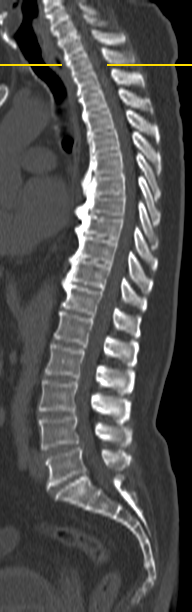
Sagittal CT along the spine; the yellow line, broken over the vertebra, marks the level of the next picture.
The line runs through the body of T1.
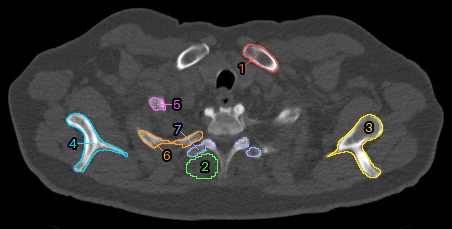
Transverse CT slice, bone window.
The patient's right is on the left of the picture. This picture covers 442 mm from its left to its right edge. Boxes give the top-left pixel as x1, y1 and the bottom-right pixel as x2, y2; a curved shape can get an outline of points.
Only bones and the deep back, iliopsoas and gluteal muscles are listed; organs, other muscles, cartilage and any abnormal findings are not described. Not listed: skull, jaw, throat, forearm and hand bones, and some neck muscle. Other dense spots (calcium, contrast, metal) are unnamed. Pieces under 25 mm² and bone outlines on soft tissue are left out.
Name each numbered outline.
1: left clavicle
2: right deep back muscles
3: left scapula
4: right scapula
5: right 1st rib
6: right 2nd rib
7: T2 vertebra
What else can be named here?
Part of C7: x1=235 y1=105 x2=242 y2=110
T1 vertebra: x1=207 y1=108 x2=243 y2=133 and outline 233,145 245,145 245,147 236,150 232,154 226,165 225,176 221,176 219,175 221,162 215,151 210,147 215,147 219,153 226,154 232,149
Left 1st rib: x1=275 y1=108 x2=298 y2=123
Left 2nd rib: x1=259 y1=143 x2=276 y2=153
Right clavicle: x1=176 y1=43 x2=208 y2=69
Left deep back muscles: x1=230 y1=154 x2=262 y2=181